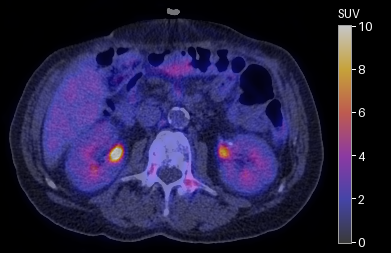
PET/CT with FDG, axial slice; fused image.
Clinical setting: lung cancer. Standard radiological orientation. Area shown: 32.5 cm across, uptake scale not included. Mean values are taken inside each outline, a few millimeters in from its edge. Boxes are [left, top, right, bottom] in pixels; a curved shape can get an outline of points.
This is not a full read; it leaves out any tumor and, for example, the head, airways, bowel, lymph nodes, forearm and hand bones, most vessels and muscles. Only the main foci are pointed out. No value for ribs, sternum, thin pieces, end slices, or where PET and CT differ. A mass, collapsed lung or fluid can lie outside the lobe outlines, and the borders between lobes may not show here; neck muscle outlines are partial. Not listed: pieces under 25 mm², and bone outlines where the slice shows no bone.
Abdominal level.
Outlined structures:
- Left kidney: [219, 135, 276, 192]; SUVmean 2.8
- Right kidney: [65, 122, 121, 191]; SUVmean 2.9
- Liver: [42, 55, 107, 168]; SUVmean 2.5
- Aorta: [168, 107, 189, 128]; SUVmean 1.6
- Inferior vena cava: [136, 106, 159, 126]; SUVmean 1.6
- Left deep back muscles: [173, 192, 230, 228]; SUVmean 0.9
- Right deep back muscles: [102, 184, 161, 225]; SUVmean 0.9
- Left psoas: [194, 142, 206, 175]; SUVmean 1.0
- Right psoas: [130, 141, 144, 169]
- Vertebra: outline 160,132 179,132 187,139 190,174 215,194 202,188 185,192 177,183 170,189 167,214 163,214 165,190 161,183 156,180 147,186 143,185 141,178 123,180 147,169 151,144; SUVmean 2.0
- Right rib: [46, 178, 55, 186]
Increased uptake in or close to the left kidney lies at [218, 144, 231, 159] and [243, 171, 248, 178]; brightest of these: peak SUV 8.1 in this picture. On PET there is increased uptake at [89, 162, 98, 176] and [107, 144, 123, 163], in or next to the right kidney (brightest of these: peak above SUV 10, the top of the scale).